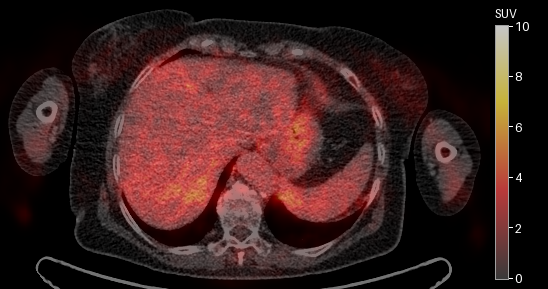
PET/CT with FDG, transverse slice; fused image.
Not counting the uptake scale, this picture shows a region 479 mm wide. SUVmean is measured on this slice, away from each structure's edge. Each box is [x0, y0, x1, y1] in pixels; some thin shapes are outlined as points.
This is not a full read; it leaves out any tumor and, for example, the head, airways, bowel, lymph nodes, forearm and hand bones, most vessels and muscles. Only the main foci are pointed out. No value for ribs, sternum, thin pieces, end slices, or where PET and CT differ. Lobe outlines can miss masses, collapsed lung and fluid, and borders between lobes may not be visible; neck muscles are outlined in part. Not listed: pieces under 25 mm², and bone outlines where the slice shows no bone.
Level of the lung bases and upper abdomen.
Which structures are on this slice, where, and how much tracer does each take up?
Structures:
- Liver: [119, 58, 293, 228]; SUVmean 2.7
- Left lower lobe: [265, 198, 360, 246]; SUVmean 0.6
- Right lower lobe: outline 234,158 229,176 215,201 217,216 197,242 186,245 159,242 131,216 127,204 139,220 154,229 180,229 192,223 210,202 222,172; SUVmean 0.7
- Right middle lobe: [171, 50, 189, 59]
- Spleen: [281, 143, 372, 220]; SUVmean 2.5 away from the focus
- Stomach: [262, 113, 323, 176]; SUVmean 3.1; in or next to it: peak SUV 5.0 in this picture
- Aorta: [238, 152, 275, 196]; SUVmean 2.6
- Inferior vena cava: [221, 143, 238, 154]
- Left deep back muscles: [245, 250, 293, 268]; SUVmean 0.6
- Right deep back muscles: [188, 250, 235, 266]; SUVmean 0.5
- Left humerus: [435, 141, 456, 162]; SUVmean 1.2
- Right humerus: [36, 101, 57, 122]; SUVmean 0.5
- Vertebrae (parts of three levels): [224, 183, 253, 199] and [211, 204, 269, 254] and [238, 252, 243, 262]; SUVmean 0.7
- Right ribs: [130, 67, 150, 89] and [114, 117, 123, 136] and [113, 157, 118, 179] and [121, 204, 152, 243] and [171, 246, 200, 253]
- Left ribs: [342, 69, 358, 89] and [373, 109, 381, 128] and [378, 144, 383, 162] and [367, 180, 378, 205] and [294, 243, 330, 256]
There is a focus of increased uptake in the spleen (peak SUV 4.8 in this picture), at [276, 190, 301, 206].